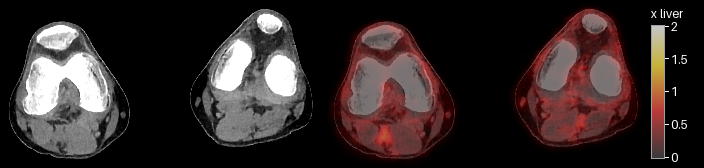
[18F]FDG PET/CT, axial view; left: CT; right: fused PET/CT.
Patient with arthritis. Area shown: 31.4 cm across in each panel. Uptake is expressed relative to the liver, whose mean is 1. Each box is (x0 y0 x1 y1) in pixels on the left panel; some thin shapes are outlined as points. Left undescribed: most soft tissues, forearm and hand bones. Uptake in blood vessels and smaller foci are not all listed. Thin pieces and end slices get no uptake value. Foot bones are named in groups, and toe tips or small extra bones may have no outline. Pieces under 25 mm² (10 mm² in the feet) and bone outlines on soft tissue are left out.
Level of the knees.
On this slice:
- Left femur: (213 41 252 90) and (264 54 295 96); mean uptake 0.1 times the liver's
- Right femur: (24 53 108 113); mean uptake 0.1 times the liver's
- Left patella: (258 13 281 32); mean uptake 0.1 times the liver's
- Right patella: (36 25 75 47); mean uptake 0.1 times the liver's